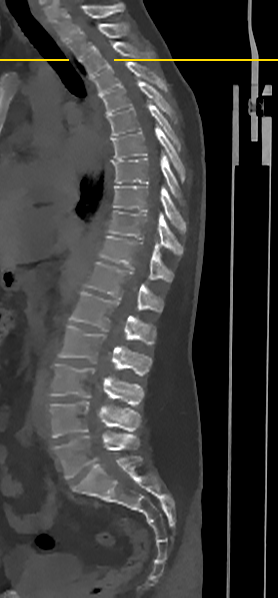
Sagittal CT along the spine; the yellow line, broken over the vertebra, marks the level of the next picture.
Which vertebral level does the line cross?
Level: T3.
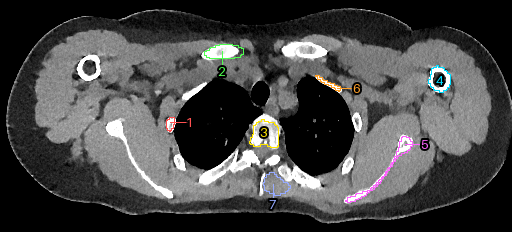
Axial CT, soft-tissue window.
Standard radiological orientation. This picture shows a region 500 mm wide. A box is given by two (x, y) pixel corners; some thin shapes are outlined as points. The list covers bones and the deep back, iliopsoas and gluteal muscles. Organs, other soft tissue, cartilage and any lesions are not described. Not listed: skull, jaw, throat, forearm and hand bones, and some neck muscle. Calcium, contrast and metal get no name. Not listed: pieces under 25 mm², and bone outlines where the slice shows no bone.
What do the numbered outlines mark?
1: right 2nd rib
2: right clavicle
3: T3 vertebra
4: left humerus
5: left scapula
6: left 1st rib
7: left deep back muscles
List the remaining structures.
Part of T4: (232, 150)-(258, 172) and (264, 156)-(291, 181)
Left 2nd rib: (352, 112)-(360, 130)
Left 3rd rib: (343, 157)-(353, 173)
Left 4th rib: (290, 168)-(320, 187)
Right 1st rib: (183, 82)-(207, 99)
Right 3rd rib: (174, 154)-(183, 170)
Right 4th rib: outline (235, 152) (237, 152) (237, 159) (222, 175) (207, 184) (198, 182) (201, 174) (218, 166)
Left clavicle: (281, 41)-(324, 58)
Right humerus: (77, 55)-(100, 80)
Right scapula: outline (115, 121) (122, 125) (123, 136) (137, 167) (150, 182) (165, 188) (171, 196) (161, 195) (153, 189) (133, 166) (123, 142) (107, 133) (107, 125)
Right deep back muscles: (224, 169)-(254, 193)